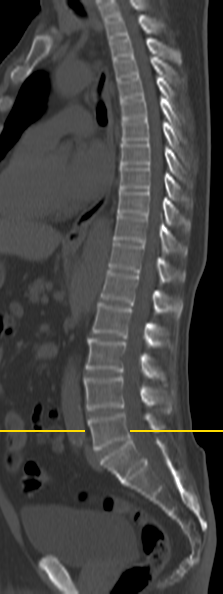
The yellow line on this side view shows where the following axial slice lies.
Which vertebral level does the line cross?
The slice is at L5.
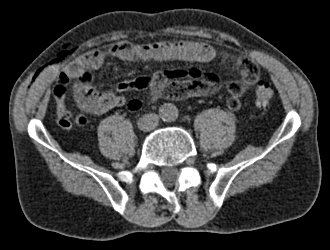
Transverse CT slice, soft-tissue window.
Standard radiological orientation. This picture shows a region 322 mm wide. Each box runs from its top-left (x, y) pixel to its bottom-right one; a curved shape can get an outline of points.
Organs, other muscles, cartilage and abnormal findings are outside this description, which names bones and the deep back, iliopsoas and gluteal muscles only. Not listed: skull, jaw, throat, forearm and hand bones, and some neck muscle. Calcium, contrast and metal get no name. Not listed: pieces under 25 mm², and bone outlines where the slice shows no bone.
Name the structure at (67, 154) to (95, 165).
Right iliacus.
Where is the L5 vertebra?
At (136, 128) to (195, 168) and outline (152, 177) (157, 177) (162, 187) (167, 192) (174, 194) (178, 205) (177, 210) (174, 202) (169, 201) (157, 191) (144, 191) and (179, 174) to (195, 190).
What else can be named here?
Right psoas: (99, 115) to (135, 159)
Left deep back muscles: (183, 191) to (212, 224)
Left psoas: (195, 109) to (232, 151)
Left ilium: outline (292, 109) (299, 114) (299, 127) (265, 158) (238, 171) (218, 208) (209, 189) (219, 169) (245, 162) (265, 151) (280, 133) (286, 115)
Right gluteus medius: outline (36, 146) (45, 148) (62, 163) (94, 180) (105, 194) (105, 204) (64, 187) (42, 161)
Left gluteus medius: outline (286, 140) (291, 142) (291, 153) (274, 178) (239, 195) (229, 195) (233, 180) (241, 172) (265, 159)
Sacrum: (118, 171) to (132, 182)
Right ilium: outline (32, 119) (40, 120) (49, 139) (70, 159) (111, 175) (128, 197) (122, 215) (115, 210) (103, 186) (91, 174) (73, 167) (30, 136) (27, 125)
Right deep back muscles: (129, 192) to (168, 224)